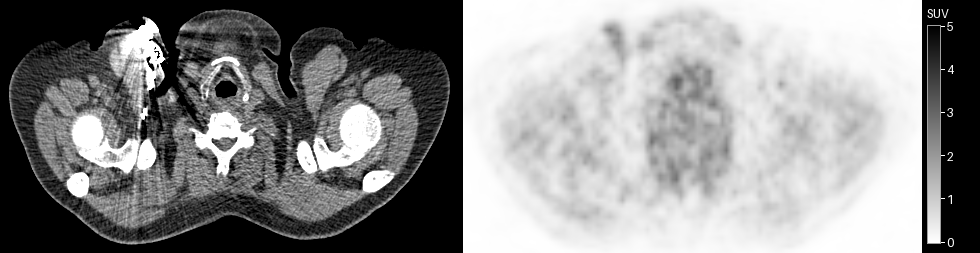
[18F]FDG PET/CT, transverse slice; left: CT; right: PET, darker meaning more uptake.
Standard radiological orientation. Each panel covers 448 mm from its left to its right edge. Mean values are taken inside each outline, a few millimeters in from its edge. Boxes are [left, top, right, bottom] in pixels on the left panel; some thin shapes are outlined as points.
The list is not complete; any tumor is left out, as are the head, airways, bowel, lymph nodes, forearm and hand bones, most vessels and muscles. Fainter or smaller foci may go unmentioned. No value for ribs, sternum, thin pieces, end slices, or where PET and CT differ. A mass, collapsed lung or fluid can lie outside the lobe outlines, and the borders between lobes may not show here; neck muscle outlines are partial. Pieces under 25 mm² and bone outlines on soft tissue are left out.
Level of the middle cervical spine.
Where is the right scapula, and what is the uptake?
At [79, 138, 138, 171] and [67, 172, 88, 196]; SUVmean 1.2.
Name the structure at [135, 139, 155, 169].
Right clavicle, SUVmean 0.8.
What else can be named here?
Right humerus: [71, 112, 106, 151]; SUVmean 0.9
Left humerus: [339, 104, 381, 153]; SUVmean 0.8
Left deep back muscles (part): [234, 156, 259, 185]; SUVmean 1.7
Cervical vertebrae (parts of two levels): [214, 113, 233, 125] and outline 212,116 227,128 236,119 241,133 254,128 251,133 253,144 236,149 229,157 225,175 217,172 220,163 214,151 206,145 198,147 195,133 190,130 196,129 206,136; SUVmean 1.8
Left scapula: [314, 138, 365, 172] and [363, 170, 393, 192]; SUVmean 0.9
Left clavicle: [297, 141, 318, 172]; SUVmean 0.8
Right deep back muscles (part): [187, 156, 211, 184]; SUVmean 1.7